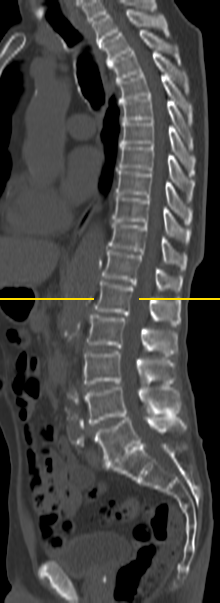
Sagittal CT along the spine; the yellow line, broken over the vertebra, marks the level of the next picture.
The slice is at L1.
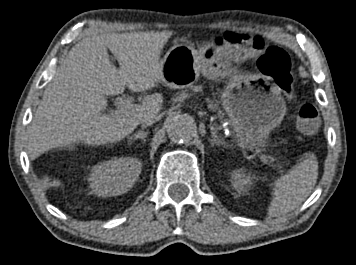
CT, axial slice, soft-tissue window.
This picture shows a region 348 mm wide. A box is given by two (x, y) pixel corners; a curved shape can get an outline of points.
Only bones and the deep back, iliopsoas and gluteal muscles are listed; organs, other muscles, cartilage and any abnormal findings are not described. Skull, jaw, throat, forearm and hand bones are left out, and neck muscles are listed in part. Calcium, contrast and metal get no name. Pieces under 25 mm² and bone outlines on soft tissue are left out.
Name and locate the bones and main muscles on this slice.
Anatomy:
L1: (147, 150)-(212, 218) and (173, 227)-(180, 232)
Left rib 9: (315, 89)-(326, 104)
Left rib 10: (329, 127)-(334, 144)
Left rib 11: (301, 189)-(320, 209)
Left rib 12: (232, 218)-(257, 225)
Right rib 8: (36, 75)-(48, 86)
Right rib 9: (24, 109)-(31, 123)
Right rib 10: (21, 152)-(28, 171)
Right rib 11: (46, 204)-(65, 217)
Right rib 12: (103, 218)-(125, 226)
Left paraspinal muscles: (184, 209)-(246, 241)
Right paraspinal muscles: (106, 209)-(172, 240)